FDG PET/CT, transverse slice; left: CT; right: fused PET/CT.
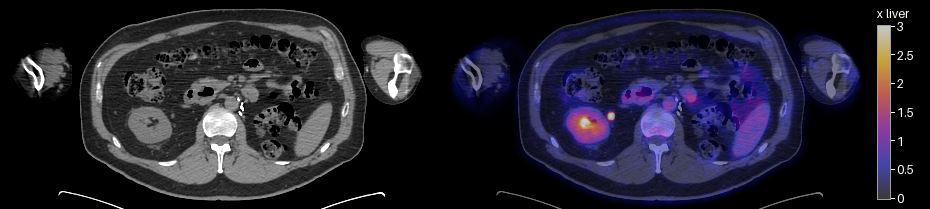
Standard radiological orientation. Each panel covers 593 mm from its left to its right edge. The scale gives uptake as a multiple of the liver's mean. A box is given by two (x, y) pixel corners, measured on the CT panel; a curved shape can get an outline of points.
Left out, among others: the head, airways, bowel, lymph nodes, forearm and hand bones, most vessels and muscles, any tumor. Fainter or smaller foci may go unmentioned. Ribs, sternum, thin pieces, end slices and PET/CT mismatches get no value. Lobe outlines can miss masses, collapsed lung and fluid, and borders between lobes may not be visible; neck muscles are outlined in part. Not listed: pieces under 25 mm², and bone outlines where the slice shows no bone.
The slice passes through the abdomen.
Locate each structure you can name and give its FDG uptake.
Structures:
- Right kidney: (127, 107)-(171, 143); mean uptake 1.4 times the liver's
- Pancreas: (200, 80)-(227, 90); mean uptake 0.5 times the liver's
- Spleen: (292, 101)-(331, 157); mean uptake 0.8 times the liver's
- Aorta: (224, 96)-(238, 111); mean uptake 0.9 times the liver's
- Inferior vena cava: (200, 97)-(212, 104)
- Left deep back muscles: (225, 151)-(276, 181); mean uptake 0.2 times the liver's
- Right deep back muscles: (167, 153)-(216, 181); mean uptake 0.2 times the liver's
- Left psoas: (238, 124)-(243, 141)
- Right psoas: (196, 125)-(203, 141)
- Left humerus: (388, 54)-(410, 96); mean uptake 0.3 times the liver's
- Right humerus: (24, 60)-(43, 89); mean uptake 0.1 times the liver's
- Vertebra: (204, 114)-(235, 136) and outline (214, 143) (219, 147) (224, 145) (228, 145) (229, 147) (229, 150) (226, 150) (221, 157) (221, 172) (218, 171) (218, 154) (211, 148) (211, 145); mean uptake 0.8 times the liver's
- Right ribs: (97, 95)-(101, 101) and (113, 137)-(119, 146) and (159, 161)-(175, 164)
- Left ribs: (342, 103)-(348, 115) and (321, 143)-(329, 151) and (276, 162)-(288, 163)
On PET there is increased uptake at (141, 117)-(156, 128) and (169, 112)-(176, 119), in or next to the right kidney (highest among them: peak above 3 times the liver's mean, the top of the scale).